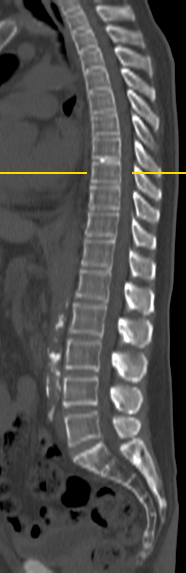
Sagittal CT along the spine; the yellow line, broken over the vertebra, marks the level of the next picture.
The slice is at T9.
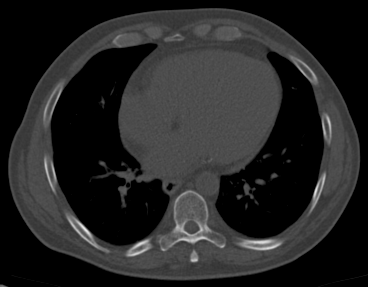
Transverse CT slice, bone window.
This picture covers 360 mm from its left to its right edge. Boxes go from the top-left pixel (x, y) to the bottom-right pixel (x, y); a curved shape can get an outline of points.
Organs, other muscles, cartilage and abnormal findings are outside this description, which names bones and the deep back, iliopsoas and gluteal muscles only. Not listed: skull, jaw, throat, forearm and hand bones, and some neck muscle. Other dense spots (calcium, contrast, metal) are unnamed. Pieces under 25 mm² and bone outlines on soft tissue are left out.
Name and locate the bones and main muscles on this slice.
On this slice:
Part of T8: (191, 249) to (197, 261)
T9 vertebra: (158, 191) to (225, 250)
Left 6th rib: (291, 57) to (318, 85)
Left 7th rib: (322, 114) to (330, 145)
Left 8th rib: (308, 174) to (325, 214)
Left 9th rib: (235, 238) to (281, 250)
Right 6th rib: outline (60, 83) (62, 83) (62, 87) (51, 112) (48, 125) (45, 128) (43, 114) (52, 92)
Right 7th rib: (45, 157) to (56, 196)
Right 8th rib: outline (68, 215) (71, 215) (90, 232) (97, 245) (110, 251) (100, 250) (86, 241) (72, 227)
Right 9th rib: (126, 238) to (151, 256)
Sternum: (168, 34) to (180, 40)
Left deep back muscles: (198, 243) to (245, 262)
Right deep back muscles: (142, 245) to (188, 264)